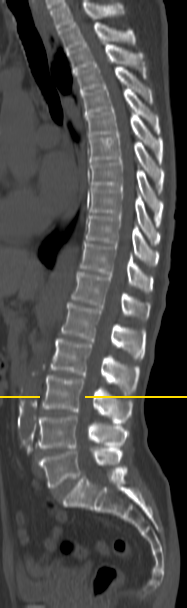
Sagittal CT along the spine; the yellow line, broken over the vertebra, marks the level of the next picture.
The line runs through the body of L3.
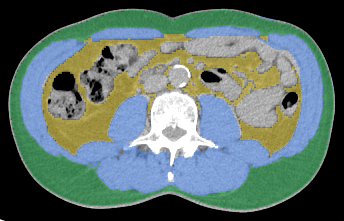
Transverse CT slice, soft-tissue window, with three tissues tinted.
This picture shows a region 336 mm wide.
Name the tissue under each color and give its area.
Blue: skeletal muscle, 166 cm²
Green: subcutaneous fat, 129 cm²
Yellow: visceral fat, 86 cm²